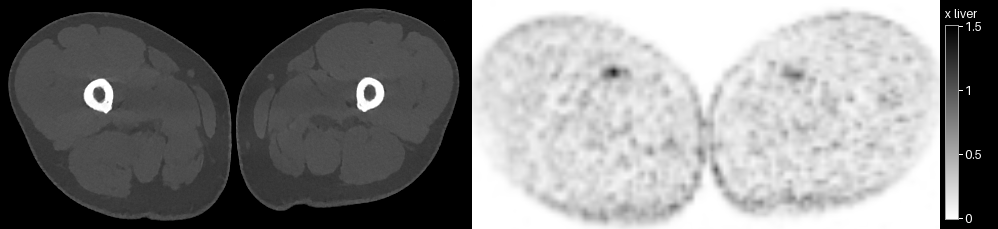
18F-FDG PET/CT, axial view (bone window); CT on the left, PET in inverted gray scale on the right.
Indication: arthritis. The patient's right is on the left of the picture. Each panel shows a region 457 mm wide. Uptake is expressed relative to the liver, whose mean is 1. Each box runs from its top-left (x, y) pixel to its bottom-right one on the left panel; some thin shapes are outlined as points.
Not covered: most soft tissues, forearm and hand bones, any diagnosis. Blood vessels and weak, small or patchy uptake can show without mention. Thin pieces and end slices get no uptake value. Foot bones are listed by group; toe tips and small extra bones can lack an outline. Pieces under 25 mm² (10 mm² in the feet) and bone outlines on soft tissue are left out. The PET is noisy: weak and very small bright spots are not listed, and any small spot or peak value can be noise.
Thigh level.
| Structure | Location | Uptake |
|---|---|---|
| left femur | (356, 75) to (384, 111) | about 0.2 x liver |
| right femur | (83, 75) to (113, 113) | about 0.2 x liver |